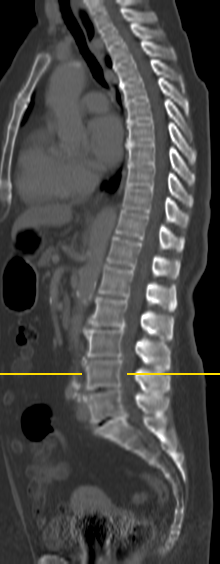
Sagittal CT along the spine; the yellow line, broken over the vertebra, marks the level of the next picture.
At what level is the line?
The line crosses the L4 vertebral body.
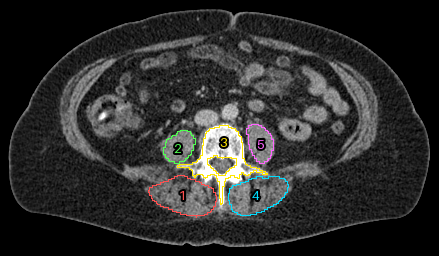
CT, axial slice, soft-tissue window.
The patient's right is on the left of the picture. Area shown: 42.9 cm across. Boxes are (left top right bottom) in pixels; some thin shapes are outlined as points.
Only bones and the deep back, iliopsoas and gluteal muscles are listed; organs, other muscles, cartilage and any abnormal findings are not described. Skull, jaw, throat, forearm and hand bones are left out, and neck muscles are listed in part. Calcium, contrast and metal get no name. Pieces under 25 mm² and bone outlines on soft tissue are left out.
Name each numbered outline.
1: right deep back muscles
2: right psoas
3: L4 vertebra
4: left deep back muscles
5: left psoas
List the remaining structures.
Part of L3: (231 176 238 181)